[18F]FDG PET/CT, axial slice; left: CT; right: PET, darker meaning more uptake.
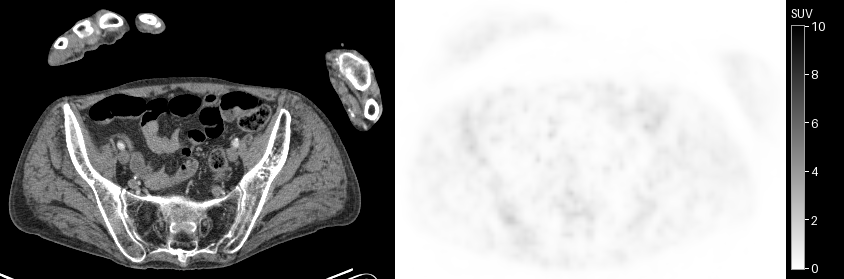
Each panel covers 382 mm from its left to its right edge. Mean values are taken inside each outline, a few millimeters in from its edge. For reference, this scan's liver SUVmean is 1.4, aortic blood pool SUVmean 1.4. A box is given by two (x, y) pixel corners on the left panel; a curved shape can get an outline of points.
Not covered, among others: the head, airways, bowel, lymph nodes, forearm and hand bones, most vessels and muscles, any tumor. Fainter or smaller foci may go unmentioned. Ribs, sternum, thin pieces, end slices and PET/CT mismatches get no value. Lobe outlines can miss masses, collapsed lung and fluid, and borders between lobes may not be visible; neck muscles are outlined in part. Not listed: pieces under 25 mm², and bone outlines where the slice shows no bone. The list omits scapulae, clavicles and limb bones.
The slice passes through the pelvis.
Left iliac artery: (232, 138)-(239, 147). Right iliac artery: (118, 141)-(125, 150). Left iliac vein at (227, 148)-(237, 160). Right iliac vein: (118, 151)-(129, 164). Right deep back muscles: (152, 252)-(174, 259). Left gluteus maximus outline (321, 192) (339, 195) (340, 204) (336, 211) (273, 234) (257, 247) (247, 247) (273, 217): SUVmean 0.4. Right gluteus maximus outline (36, 206) (54, 206) (89, 221) (108, 238) (114, 246) (114, 253) (107, 253) (91, 242) (47, 224) (36, 216): SUVmean 0.4. The left gluteus medius is at outline (306, 111) (311, 112) (328, 135) (339, 160) (339, 180) (334, 187) (309, 191) (276, 210) (264, 213) (281, 186) (306, 164) (312, 154) (313, 137) (304, 122) (303, 112), SUVmean 0.5. Right gluteus medius outline (41, 131) (45, 132) (49, 167) (73, 188) (91, 198) (99, 216) (89, 216) (60, 200) (39, 200) (30, 194) (26, 182) (27, 168) (36, 135): SUVmean 0.4. Left gluteus minimus, outline (297, 114) (303, 115) (309, 135) (308, 148) (294, 173) (280, 184) (273, 184) (273, 178) (283, 167) (292, 148) (295, 137) (293, 118), SUVmean 0.5. Right gluteus minimus, outline (56, 117) (60, 120) (66, 154) (88, 190) (69, 179) (50, 156) (49, 134), SUVmean 0.5. The left iliopsoas is at outline (275, 114) (268, 142) (256, 164) (249, 167) (241, 159) (238, 146) (243, 138) (260, 134), SUVmean 0.2. The right iliopsoas is at (81, 125)-(115, 177), SUVmean 0.2. Left hip bone outline (281, 109) (286, 109) (289, 114) (285, 162) (272, 178) (245, 241) (237, 250) (227, 253) (230, 248) (227, 243) (236, 233) (236, 217) (241, 207) (240, 181) (266, 153): SUVmean 0.6. The right hip bone is at outline (64, 103) (68, 103) (77, 121) (89, 164) (119, 188) (120, 208) (137, 242) (135, 250) (142, 257) (140, 261) (132, 261) (116, 245) (96, 202) (95, 192) (73, 165) (67, 148), SUVmean 0.9. Sacrum, (121, 191)-(234, 261), SUVmean 0.4.